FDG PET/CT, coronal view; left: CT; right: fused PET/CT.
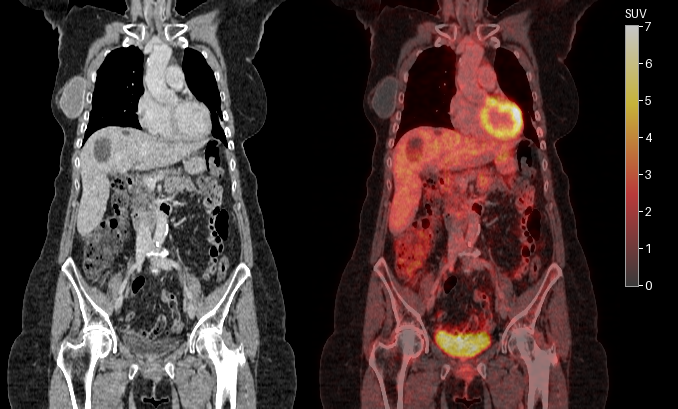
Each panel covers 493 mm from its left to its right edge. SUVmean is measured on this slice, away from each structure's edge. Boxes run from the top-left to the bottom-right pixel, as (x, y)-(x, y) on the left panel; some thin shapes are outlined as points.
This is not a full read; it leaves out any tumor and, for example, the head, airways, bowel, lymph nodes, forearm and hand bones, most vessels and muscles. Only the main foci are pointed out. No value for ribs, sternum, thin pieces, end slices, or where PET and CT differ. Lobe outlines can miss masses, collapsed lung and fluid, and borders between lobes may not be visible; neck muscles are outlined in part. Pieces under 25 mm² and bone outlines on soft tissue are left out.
The plane lies in the middle of the trunk.
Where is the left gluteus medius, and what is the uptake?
At (237, 280)-(254, 337); SUVmean 0.8.
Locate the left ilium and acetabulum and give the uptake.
Outline (240, 263) (243, 263) (248, 268) (249, 275) (240, 283) (232, 295) (228, 310) (224, 315) (220, 333) (207, 333) (193, 343) (193, 352) (190, 352) (187, 343) (194, 326) (203, 315) (215, 307) (227, 292) (230, 281); SUVmean 1.2.
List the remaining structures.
Right gluteus medius: (51, 274)-(70, 346); SUVmean 0.8
Myocardium: outline (178, 98) (196, 99) (207, 107) (212, 125) (210, 126) (209, 134) (203, 140) (198, 140) (197, 142) (182, 140) (178, 138) (170, 127) (167, 109) (176, 111) (177, 125) (185, 135) (198, 137) (206, 128) (206, 118) (202, 109) (191, 102) (180, 104); SUVmean 4.6
Left iliopsoas: (186, 274)-(231, 316); SUVmean 0.8
Aorta: (145, 47)-(174, 102) and (153, 218)-(167, 241); SUVmean 1.6
Left clavicle: (165, 24)-(185, 38); SUVmean 1.0
Right ribs: (123, 39)-(125, 46) and (104, 51)-(109, 55) and (92, 73)-(96, 82) and (87, 94)-(91, 102) and (84, 113)-(88, 119) and (81, 124)-(85, 132) and (77, 139)-(81, 147) and (75, 158)-(78, 166) and (75, 180)-(78, 188)
Right ventricle: (152, 107)-(177, 140); SUVmean 1.8
Liver: outline (103, 128) (137, 129) (166, 143) (193, 144) (197, 147) (195, 151) (187, 153) (179, 160) (163, 166) (138, 170) (135, 168) (137, 161) (134, 160) (118, 170) (110, 170) (106, 174) (109, 187) (105, 209) (96, 226) (88, 234) (82, 235) (77, 230) (77, 216) (82, 196) (80, 156) (87, 139) (98, 129); SUVmean 2.7
Portal and splenic vein: (143, 174)-(163, 187) and (119, 163)-(132, 172)
Left iliac artery: (168, 259)-(179, 269) and (184, 285)-(190, 299)
Vertebra: (150, 253)-(158, 254)
Left inferior pubic (ischiopubic) ramus: (164, 362)-(173, 378)
Left iliac vein: (150, 257)-(170, 269) and (187, 302)-(195, 318); SUVmean 1.1
Left common iliac artery: (156, 240)-(162, 247)
Urinary bladder: (122, 336)-(177, 357); peak SUV 6.8 in this picture
Left ribs: (181, 38)-(187, 48) and (201, 53)-(206, 57) and (214, 73)-(218, 80) and (220, 92)-(224, 100) and (223, 111)-(226, 121) and (225, 128)-(229, 136) and (229, 141)-(233, 149) and (230, 159)-(234, 170) and (232, 180)-(235, 190)
Right clavicle: (123, 24)-(143, 40); SUVmean 1.2
Pulmonary artery: (166, 66)-(182, 89); SUVmean 1.8
Left gluteus minimus: (227, 298)-(237, 339); SUVmean 0.7
Left lower lobe: (213, 124)-(222, 138)
Right middle lobe: (84, 92)-(142, 140); SUVmean 0.5
Pancreas: outline (159, 169) (175, 169) (179, 173) (171, 173) (167, 177) (164, 177) (163, 173) (157, 173) (152, 177) (151, 175) (145, 175) (142, 179) (147, 187) (151, 189) (151, 205) (145, 205) (144, 209) (143, 207) (134, 207) (133, 209) (131, 207) (131, 197) (134, 196) (134, 193) (130, 192) (129, 188) (133, 185) (135, 178) (141, 178) (145, 174) (153, 173); SUVmean 2.1
Right iliac vein: (115, 295)-(122, 309)
Right gluteus minimus: (65, 285)-(81, 340); SUVmean 0.7
Left femur: (196, 332)-(244, 408); SUVmean 0.7
Right inferior pubic (ischiopubic) ramus: (129, 364)-(137, 378)
Stomach: (184, 154)-(204, 173); SUVmean 2.3
Right femur: (57, 330)-(111, 408); SUVmean 0.7
Right common iliac vein: (135, 246)-(144, 262)
Right upper lobe: (92, 47)-(143, 98); SUVmean 0.4
Right iliopsoas: (81, 274)-(120, 312); SUVmean 1.1
Right ilium and acetabulum: outline (68, 257) (73, 263) (83, 290) (97, 307) (107, 315) (116, 338) (116, 350) (114, 352) (112, 352) (112, 345) (104, 335) (84, 333) (84, 317) (82, 316) (80, 298) (68, 276) (61, 269) (65, 259); SUVmean 1.2
Right iliac artery: outline (139, 261) (140, 265) (138, 267) (135, 267) (130, 272) (125, 281) (123, 290) (119, 294) (119, 287) (122, 281) (125, 279) (130, 266) (133, 263) (138, 263)
Inferior vena cava: (135, 229)-(151, 243); SUVmean 1.6
Left upper lobe: (182, 49)-(222, 125) and (216, 131)-(226, 143); SUVmean 0.4
Left ventricle: (168, 99)-(205, 136); SUVmean 3.3
Right atrium: (136, 92)-(162, 130); SUVmean 1.6